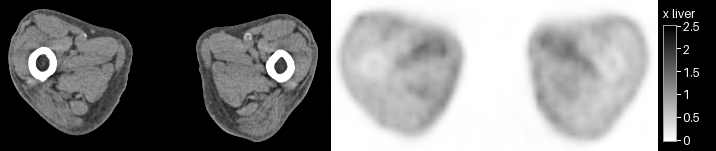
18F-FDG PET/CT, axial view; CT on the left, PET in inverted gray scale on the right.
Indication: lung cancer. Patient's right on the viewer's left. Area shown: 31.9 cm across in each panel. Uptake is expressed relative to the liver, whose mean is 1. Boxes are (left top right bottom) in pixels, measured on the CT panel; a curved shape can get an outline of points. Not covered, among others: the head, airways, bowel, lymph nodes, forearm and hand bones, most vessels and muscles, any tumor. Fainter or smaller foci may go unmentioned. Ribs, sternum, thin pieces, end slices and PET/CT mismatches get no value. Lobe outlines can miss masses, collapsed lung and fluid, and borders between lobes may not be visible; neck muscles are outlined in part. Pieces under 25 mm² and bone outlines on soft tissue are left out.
Upper thighs.
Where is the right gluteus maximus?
At (40 94 62 113).
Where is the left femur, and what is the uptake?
At (266 49 294 81); mean uptake 0.4 times the liver's.
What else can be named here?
Left gluteus maximus: (250 91 287 121); mean uptake 0.5 times the liver's
Right femur: (28 47 56 80); mean uptake 0.3 times the liver's